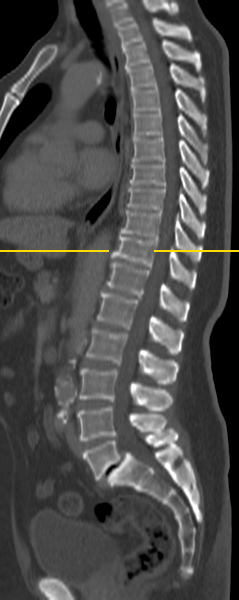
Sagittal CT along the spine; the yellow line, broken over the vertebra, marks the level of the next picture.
The line crosses the T11 vertebral body.
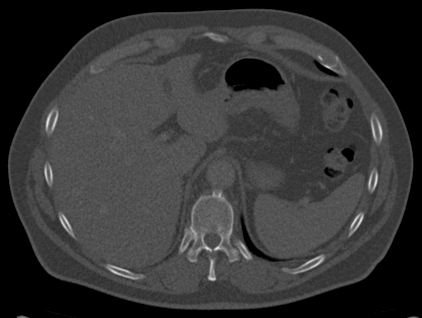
Transverse CT slice, bone window.
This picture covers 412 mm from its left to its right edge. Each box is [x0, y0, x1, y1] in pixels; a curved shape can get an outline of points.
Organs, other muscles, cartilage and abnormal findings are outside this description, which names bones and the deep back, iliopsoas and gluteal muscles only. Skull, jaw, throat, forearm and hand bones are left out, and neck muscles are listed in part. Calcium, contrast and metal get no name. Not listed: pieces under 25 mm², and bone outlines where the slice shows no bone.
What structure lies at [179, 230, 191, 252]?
Right rib 11.
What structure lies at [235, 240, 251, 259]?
Left rib 11.
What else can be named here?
Left paraspinal muscles: [217, 259, 273, 289]
Right rib 7: [46, 108, 57, 135]
Right rib 9: [60, 214, 76, 239]
Part of T10: [208, 259, 215, 280]
Right rib 6: [90, 65, 102, 71]
Left rib 7: [371, 116, 382, 144]
Left rib 6: [322, 56, 347, 75]
Left rib 10: [283, 256, 323, 273]
Right rib 10: [107, 265, 143, 279]
T11: [187, 191, 238, 261]
Right rib 8: [44, 163, 53, 187]
Right paraspinal muscles: [155, 259, 206, 289]
Left rib 9: [348, 213, 362, 236]
Left rib 8: [368, 169, 377, 193]